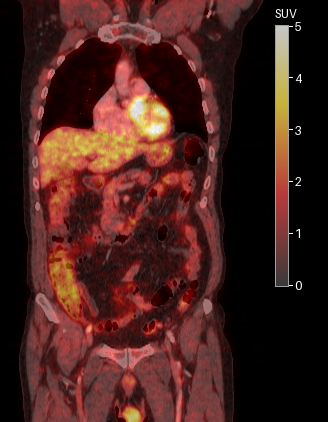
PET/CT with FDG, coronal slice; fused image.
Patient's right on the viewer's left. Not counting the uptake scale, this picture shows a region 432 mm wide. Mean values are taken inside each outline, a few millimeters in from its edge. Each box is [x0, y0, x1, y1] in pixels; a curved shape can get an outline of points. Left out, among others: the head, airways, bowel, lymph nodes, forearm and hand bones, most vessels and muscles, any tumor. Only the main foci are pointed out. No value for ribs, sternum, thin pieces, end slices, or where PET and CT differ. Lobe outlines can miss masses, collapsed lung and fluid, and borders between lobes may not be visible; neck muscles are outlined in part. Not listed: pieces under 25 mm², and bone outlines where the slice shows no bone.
The plane lies in the front part of the trunk.
The gallbladder is at [52, 163, 73, 179], mean SUV 2.1, below the liver. Liver [37, 128, 156, 188]: mean SUV 2.7. Lower lobe of the left lung: [186, 129, 206, 142]. Lower lobe of the right lung at outline 75,120 77,122 88,122 91,125 86,128 59,125 46,132 38,143 42,128 46,128 51,124 74,122. The middle lobe of the right lung is at [42, 84, 103, 127], mean SUV 0.4, well below the liver. Upper lobe of the left lung, [138, 43, 205, 130], mean SUV 0.4, well below the liver. Upper lobe of the right lung, [51, 38, 120, 91], mean SUV 0.4, well below the liver. The pancreas is at outline 131,169 140,169 151,177 145,185 141,185 136,175 126,177 120,182 111,197 119,226 114,232 105,232 100,220 103,202 102,191 112,181 112,178 116,178 119,174 125,174, mean SUV 1.5, below the liver. The stomach with its contents is at [145, 144, 172, 166] and [99, 178, 102, 183], mean SUV 2.2, below the liver. Heart muscle, [129, 99, 171, 140], mean SUV 3.4, above the liver. Right atrium, [92, 88, 123, 134], mean SUV 1.6, below the liver. The left ventricle is at [141, 107, 167, 136], mean SUV 3.6, above the liver. Right ventricle, [108, 109, 140, 142], mean SUV 2.3, similar to the liver. The aorta is at [115, 60, 132, 108], mean SUV 1.4, below the liver. Left external iliac or femoral artery at [166, 330, 173, 340]. Right iliac or femoral artery at [85, 324, 91, 331]. Left external iliac or femoral vein: [164, 336, 170, 353]. Right external iliac or femoral vein at [86, 332, 92, 344]. Portal or splenic vein: [115, 182, 135, 194] and [89, 156, 95, 158]. Pulmonary trunk [131, 79, 149, 100]: mean SUV 1.5, below the liver. The right gluteus minimus is at [38, 309, 48, 333]. The left iliopsoas muscle is at [179, 306, 201, 359], mean SUV 0.9. The right iliopsoas muscle is at [55, 308, 82, 374], mean SUV 1.1. The left pubis is at [129, 343, 153, 368], mean SUV 1.3. Left iliac bone at [202, 298, 211, 314]. Right pubis, [98, 343, 126, 368], mean SUV 1.3. Right iliac bone, [35, 293, 57, 322] and [62, 328, 64, 331], mean SUV 0.8. Right clavicle at [114, 17, 118, 20]. Sternum: [112, 21, 148, 42]. Right ribs at [98, 26, 104, 40] and [75, 39, 82, 48] and [57, 56, 64, 65] and [48, 69, 53, 78] and [41, 86, 47, 98] and [37, 107, 42, 119] and [34, 131, 38, 143] and [32, 158, 36, 166] and [33, 176, 37, 188] and [35, 203, 38, 209]. Left ribs: [154, 32, 159, 42] and [174, 45, 181, 53] and [188, 60, 195, 70] and [199, 79, 203, 91] and [202, 101, 207, 113] and [206, 122, 212, 132] and [209, 146, 214, 160] and [204, 176, 209, 188] and [201, 197, 206, 205].
A focus of increased uptake lies in the region below the hip bones, left of the midline, at [129, 413, 137, 421]; SUV up to 4.6 here.